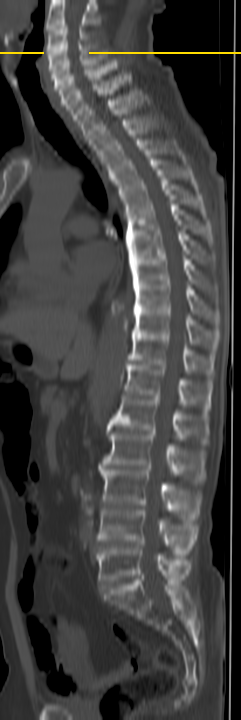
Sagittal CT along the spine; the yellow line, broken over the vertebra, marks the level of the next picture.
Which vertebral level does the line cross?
The line runs through the body of C4.
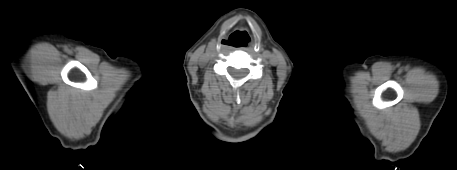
Axial CT, soft-tissue window.
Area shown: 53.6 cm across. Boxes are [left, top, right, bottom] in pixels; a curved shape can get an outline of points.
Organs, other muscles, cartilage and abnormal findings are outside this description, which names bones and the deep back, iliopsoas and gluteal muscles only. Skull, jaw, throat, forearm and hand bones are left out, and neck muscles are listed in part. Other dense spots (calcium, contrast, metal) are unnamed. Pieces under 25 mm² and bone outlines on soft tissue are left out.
C4 at [214, 52, 261, 88]. The left humerus is at [373, 81, 403, 108]. The right humerus is at [61, 62, 95, 90].